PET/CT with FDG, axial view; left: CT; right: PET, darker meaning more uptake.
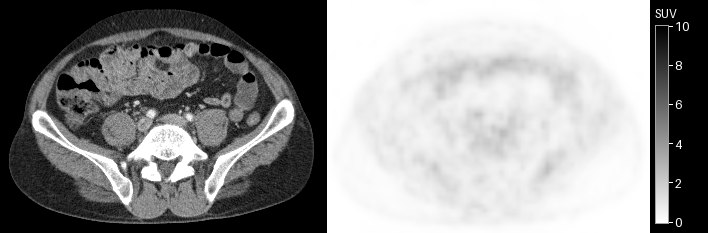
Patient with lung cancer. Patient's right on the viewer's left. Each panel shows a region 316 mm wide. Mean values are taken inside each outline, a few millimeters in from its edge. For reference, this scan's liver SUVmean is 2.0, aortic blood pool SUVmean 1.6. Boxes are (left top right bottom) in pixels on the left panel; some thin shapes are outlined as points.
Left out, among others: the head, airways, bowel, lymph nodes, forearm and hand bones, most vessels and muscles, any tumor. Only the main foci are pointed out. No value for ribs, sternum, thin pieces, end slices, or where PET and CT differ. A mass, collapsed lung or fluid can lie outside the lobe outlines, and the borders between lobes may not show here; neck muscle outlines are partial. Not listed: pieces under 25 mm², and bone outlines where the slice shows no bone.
Pelvic level.
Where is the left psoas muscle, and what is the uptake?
At (194 109 225 144); mean SUV 0.9.
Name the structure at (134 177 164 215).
Right paraspinal muscles, mean SUV 0.8.
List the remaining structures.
Right gluteus medius: outline 36,134 92,163 104,174 109,185 94,184 57,167 40,150; mean SUV 0.8
Left gluteus medius: outline 283,128 290,129 289,139 273,161 235,181 226,179 230,169 247,152; mean SUV 0.6
Right iliac bone: outline 37,109 50,117 69,142 115,163 119,173 132,183 129,204 122,202 105,172 95,162 34,128 33,114; mean SUV 1.1
Left iliac artery: (186 112 193 121)
Right psoas muscle: (103 114 135 145); mean SUV 1.0
Right common iliac vein: (137 117 150 131)
Right iliacus muscle: outline 59,125 64,126 80,139 110,149 112,155 103,155 98,151 74,144 63,135
Left iliac vein: (162 114 185 127)
Left iliacus muscle: outline 267,116 269,116 264,127 252,138 229,151 222,153 220,151 237,137 255,128
Vertebra: (128 126 205 181) and (143 165 159 181); mean SUV 1.7
Left iliac bone: outline 283,99 292,103 292,119 240,155 225,172 222,184 210,201 206,198 205,182 217,159 258,136; mean SUV 1.3
Left paraspinal muscles: (173 180 204 215); mean SUV 0.7
Left gluteus maximus: (226 183 250 193)
Right iliac artery: (146 109 155 118)
Right gluteus maximus: (74 185 112 202); mean SUV 0.6